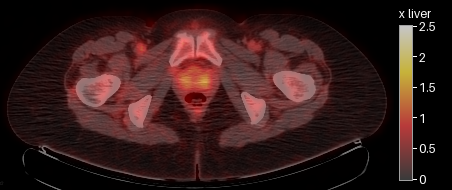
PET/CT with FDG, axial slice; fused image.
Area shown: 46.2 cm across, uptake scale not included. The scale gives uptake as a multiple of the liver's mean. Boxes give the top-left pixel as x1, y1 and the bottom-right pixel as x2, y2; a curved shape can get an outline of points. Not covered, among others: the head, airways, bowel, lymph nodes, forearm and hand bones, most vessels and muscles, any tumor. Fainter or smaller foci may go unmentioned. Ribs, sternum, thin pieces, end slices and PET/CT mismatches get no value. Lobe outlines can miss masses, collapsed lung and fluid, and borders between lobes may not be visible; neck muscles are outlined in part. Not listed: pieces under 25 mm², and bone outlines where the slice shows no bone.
The slice passes through the pelvis.
Left gluteus maximus outline 313,103 317,104 317,109 300,125 258,142 232,147 224,147 222,144 223,134 230,129 242,126 262,127 292,109: mean uptake 0.2 times the liver's. Right gluteus maximus, outline 74,104 101,114 128,129 165,128 173,132 176,139 171,143 143,143 92,130 78,121 73,112, mean uptake 0.3 times the liver's. Left iliopsoas, x1=266 y1=50 x2=286 y2=69, mean uptake 0.3 times the liver's. Right iliopsoas, x1=109 y1=53 x2=128 y2=72, mean uptake 0.4 times the liver's. Left pubic bone x1=196 y1=33 x2=221 y2=65: mean uptake 0.7 times the liver's. Left ischium, x1=241 y1=92 x2=264 y2=123, mean uptake 0.6 times the liver's. Right pubic bone, x1=169 y1=33 x2=193 y2=66, mean uptake 0.8 times the liver's. Right ischium, x1=128 y1=95 x2=150 y2=126, mean uptake 0.6 times the liver's. Left femur x1=273 y1=71 x2=315 y2=101: mean uptake 0.5 times the liver's. Right femur, x1=76 y1=74 x2=120 y2=106, mean uptake 0.5 times the liver's.